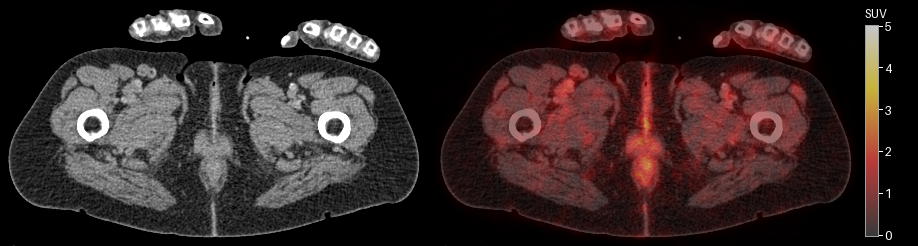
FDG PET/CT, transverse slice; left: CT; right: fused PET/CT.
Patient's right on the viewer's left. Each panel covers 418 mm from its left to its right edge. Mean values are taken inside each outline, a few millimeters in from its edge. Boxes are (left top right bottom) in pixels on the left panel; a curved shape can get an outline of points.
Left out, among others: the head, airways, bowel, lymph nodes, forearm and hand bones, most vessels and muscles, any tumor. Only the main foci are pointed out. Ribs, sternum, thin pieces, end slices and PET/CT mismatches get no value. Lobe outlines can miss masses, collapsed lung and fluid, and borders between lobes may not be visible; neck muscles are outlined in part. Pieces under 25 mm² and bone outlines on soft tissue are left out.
Level of the upper thighs, below the pelvic bones.
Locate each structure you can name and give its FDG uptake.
Left gluteus maximus (261 155 354 206): SUVmean 0.5. The right gluteus maximus is at (66 153 170 208), SUVmean 0.5. The left femur is at (318 111 350 143), SUVmean 0.8. Right femur (77 109 108 140): SUVmean 0.7.